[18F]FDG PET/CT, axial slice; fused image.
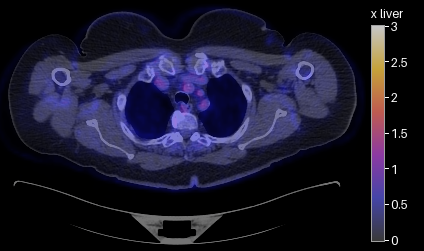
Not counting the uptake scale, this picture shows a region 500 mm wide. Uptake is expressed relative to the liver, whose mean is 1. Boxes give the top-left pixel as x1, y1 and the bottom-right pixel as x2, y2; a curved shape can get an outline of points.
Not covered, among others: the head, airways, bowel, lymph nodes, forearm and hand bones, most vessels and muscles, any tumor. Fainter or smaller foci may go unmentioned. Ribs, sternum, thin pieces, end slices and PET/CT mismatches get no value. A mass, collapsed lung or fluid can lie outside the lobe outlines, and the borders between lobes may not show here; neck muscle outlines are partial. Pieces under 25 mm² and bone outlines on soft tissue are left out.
Lower neck and top of the chest.
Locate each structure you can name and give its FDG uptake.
Structures:
Left upper lobe: x1=201 y1=79 x2=244 y2=135; mean uptake 0.3 times the liver's
Right upper lobe: x1=127 y1=86 x2=171 y2=136; mean uptake 0.3 times the liver's
Left deep back muscles: x1=190 y1=143 x2=208 y2=156; mean uptake 0.5 times the liver's
Right deep back muscles: x1=161 y1=143 x2=183 y2=157; mean uptake 0.5 times the liver's
Left clavicle: x1=193 y1=55 x2=209 y2=73; mean uptake 0.5 times the liver's
Right clavicle: x1=157 y1=56 x2=174 y2=73; mean uptake 0.4 times the liver's
Left humerus: x1=295 y1=61 x2=313 y2=79; mean uptake 0.4 times the liver's
Right humerus: x1=51 y1=68 x2=71 y2=85; mean uptake 0.4 times the liver's
Left scapula: outline 278,109 285,111 285,115 276,119 273,127 266,135 252,140 241,149 239,147 240,144 244,144 256,137 262,136 269,130
Right scapula: outline 91,119 96,120 99,132 104,140 123,149 133,156 129,158 124,151 105,143 100,138 97,130 93,126 87,124 87,121
Sternum: x1=190 y1=53 x2=203 y2=62 and x1=169 y1=56 x2=176 y2=63
Vertebrae (parts of two levels): x1=173 y1=112 x2=196 y2=129 and x1=163 y1=132 x2=182 y2=146 and x1=191 y1=132 x2=208 y2=145; mean uptake 0.6 times the liver's
Right ribs: x1=139 y1=66 x2=154 y2=82 and x1=117 y1=95 x2=125 y2=109 and x1=121 y1=122 x2=136 y2=142 and x1=141 y1=132 x2=171 y2=144
Left ribs: x1=213 y1=61 x2=225 y2=76 and x1=242 y1=84 x2=251 y2=100 and outline 248,118 245,130 234,141 210,141 204,135 215,138 230,138